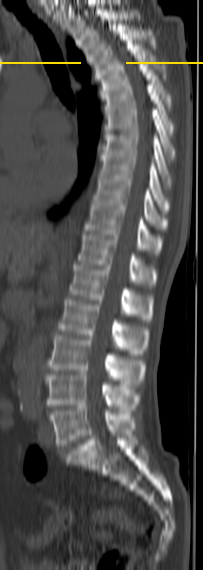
The yellow line on this side view shows where the following axial slice lies.
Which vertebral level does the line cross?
The line crosses the T4 vertebral body.
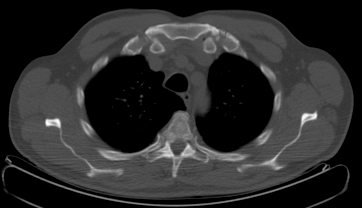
Axial CT, bone window.
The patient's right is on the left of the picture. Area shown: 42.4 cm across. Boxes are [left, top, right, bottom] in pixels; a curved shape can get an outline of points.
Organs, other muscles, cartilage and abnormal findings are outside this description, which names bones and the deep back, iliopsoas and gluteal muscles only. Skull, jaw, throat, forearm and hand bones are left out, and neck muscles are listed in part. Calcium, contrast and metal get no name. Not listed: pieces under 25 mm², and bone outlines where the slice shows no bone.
Labeled structures:
T4 vertebra: [164, 113, 192, 140] and [171, 155, 187, 176]
Part of T5: [146, 140, 173, 161] and [181, 144, 208, 162]
Left 1st rib: [230, 47, 246, 57]
Left 2nd rib: [261, 65, 275, 81]
Left 3rd rib: [274, 93, 279, 111]
Left 4th rib: [256, 131, 270, 145]
Left 5th rib: outline 194,137 199,145 213,152 239,154 243,157 236,160 210,157 194,146 192,142
Right 1st rib: [122, 46, 136, 54]
Right 2nd rib: [92, 57, 107, 72]
Right 3rd rib: [78, 88, 83, 106]
Right 4th rib: [81, 121, 93, 136]
Right 5th rib: outline 160,134 163,136 160,146 143,155 127,159 110,159 100,153 100,150 124,154 136,153 152,145
Sternum: [153, 23, 210, 39]
Left clavicle: [201, 36, 217, 52]
Right clavicle: [148, 37, 165, 53]
Left scapula: outline 314,111 317,112 315,119 307,121 297,139 279,155 278,161 282,167 252,165 238,169 244,162 258,163 275,155 296,136 302,113
Right scapula: outline 55,117 60,119 64,141 76,153 83,155 95,167 121,167 123,171 88,175 87,163 74,155 63,143 59,129 45,124 47,118
Left deep back muscles: [181, 159, 209, 178]
Right deep back muscles: [144, 158, 171, 179]